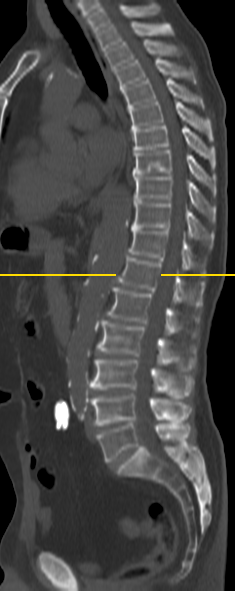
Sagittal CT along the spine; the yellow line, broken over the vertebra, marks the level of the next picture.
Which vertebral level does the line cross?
Level: T12.
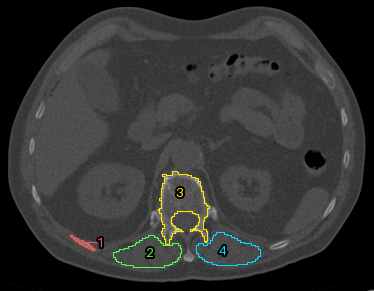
Axial CT, bone window.
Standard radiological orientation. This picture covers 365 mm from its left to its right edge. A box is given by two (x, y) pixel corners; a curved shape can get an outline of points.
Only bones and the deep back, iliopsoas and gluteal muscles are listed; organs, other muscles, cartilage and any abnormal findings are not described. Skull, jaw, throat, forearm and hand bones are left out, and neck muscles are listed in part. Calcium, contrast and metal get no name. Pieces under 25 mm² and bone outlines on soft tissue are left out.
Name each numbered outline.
1: right rib 11
2: right paraspinal muscles
3: T12
4: left paraspinal muscles
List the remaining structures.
Part of T11: (184, 251)-(194, 261)
Left rib 7: (324, 73)-(334, 87)
Left rib 8: (341, 108)-(346, 124)
Left rib 9: (344, 151)-(349, 167)
Left rib 10: (322, 198)-(335, 217)
Left rib 11: (270, 240)-(289, 248)
Left rib 12: (212, 209)-(216, 218)
Right rib 8: (36, 101)-(44, 117)
Right rib 9: (30, 137)-(34, 153)
Right rib 10: (31, 185)-(40, 202)
Right rib 12: (151, 212)-(159, 226)